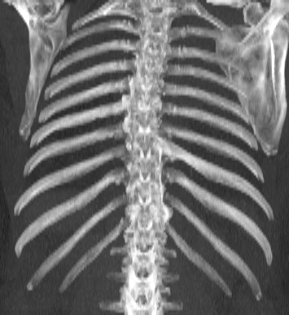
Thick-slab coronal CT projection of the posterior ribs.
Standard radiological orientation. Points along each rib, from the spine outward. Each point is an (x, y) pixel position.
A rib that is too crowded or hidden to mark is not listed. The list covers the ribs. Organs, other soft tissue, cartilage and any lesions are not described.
Right rib 1: (105, 4)
Right rib 2: (85, 19)
Right rib 3: (126, 26) (105, 26) (84, 32)
Left rib 3: (184, 31) (205, 31)
Right rib 4: (125, 45) (103, 47) (81, 54)
Left rib 4: (182, 52) (202, 54)
Right rib 5: (120, 65) (98, 69) (75, 78)
Left rib 5: (177, 69) (198, 71) (217, 78)
Right rib 6: (116, 85) (94, 92) (72, 100)
Left rib 6: (173, 90) (194, 91) (214, 99)
Right rib 7: (113, 108) (92, 114) (72, 120)
Left rib 7: (172, 109) (192, 113) (213, 120)
Right rib 8: (114, 130) (93, 137) (73, 144)
Left rib 8: (172, 130) (193, 136) (215, 146)
Right rib 9: (115, 152) (95, 162) (74, 171)
Left rib 9: (173, 151) (195, 162) (215, 173)
Right rib 10: (115, 176) (94, 190) (74, 203)
Left rib 10: (174, 175) (194, 189) (215, 203)
Right rib 11: (115, 202) (95, 218) (74, 238)
Left rib 11: (174, 202) (195, 219) (215, 242)
Right rib 12: (116, 232) (94, 252) (73, 272)
Left rib 12: (174, 234) (194, 256) (214, 275)